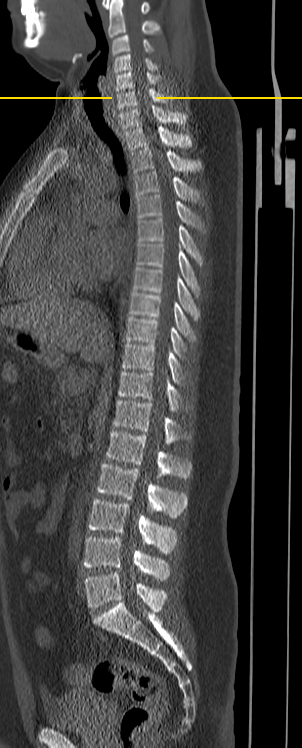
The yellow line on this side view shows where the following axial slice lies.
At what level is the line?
The line crosses the C6 vertebral body.
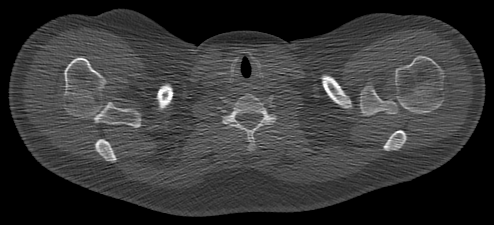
CT, axial slice, bone window.
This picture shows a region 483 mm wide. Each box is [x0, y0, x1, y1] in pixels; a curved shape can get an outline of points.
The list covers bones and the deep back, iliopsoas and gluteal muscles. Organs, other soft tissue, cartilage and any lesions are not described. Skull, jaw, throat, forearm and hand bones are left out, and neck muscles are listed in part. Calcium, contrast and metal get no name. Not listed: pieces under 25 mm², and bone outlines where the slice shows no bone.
The C6 vertebra is at outline 247,94 261,101 270,95 272,99 263,107 268,114 275,115 274,122 255,129 252,150 248,150 250,141 246,131 235,125 228,127 222,122 222,117 233,111 225,101 235,103. The left clavicle is at [321, 74, 352, 108]. Right clavicle: [156, 83, 172, 111]. Left humerus: [395, 55, 444, 113]. The right humerus is at [63, 56, 107, 118]. Left scapula at [359, 82, 402, 117] and [383, 129, 407, 150]. Right scapula: [91, 99, 141, 128] and [94, 139, 116, 161]. Left deep back muscles (part) at [259, 131, 277, 156]. Right deep back muscles (part) at [218, 134, 238, 154].